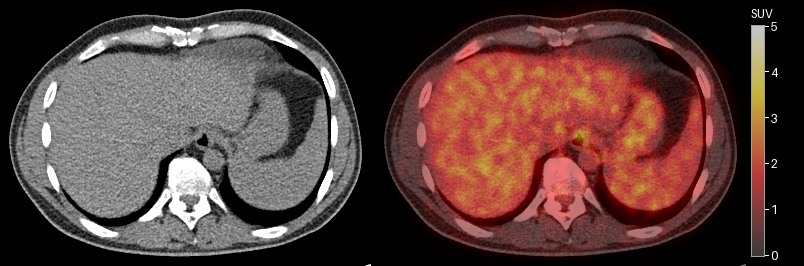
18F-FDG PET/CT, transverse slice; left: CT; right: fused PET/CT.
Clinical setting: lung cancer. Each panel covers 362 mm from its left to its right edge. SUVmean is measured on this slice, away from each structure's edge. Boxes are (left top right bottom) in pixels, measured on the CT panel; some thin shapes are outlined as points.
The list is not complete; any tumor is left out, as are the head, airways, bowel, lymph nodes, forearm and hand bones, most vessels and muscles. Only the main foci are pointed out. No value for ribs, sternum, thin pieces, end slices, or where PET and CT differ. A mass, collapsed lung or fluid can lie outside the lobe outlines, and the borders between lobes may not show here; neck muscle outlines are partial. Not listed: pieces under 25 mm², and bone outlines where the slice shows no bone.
Level of the lung bases and upper abdomen.
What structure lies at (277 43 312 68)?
Left upper lobe.
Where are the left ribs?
At (269 29 296 48) and (322 69 335 98) and (331 119 336 145) and (317 171 332 202) and (210 189 224 208) and (252 228 284 236).
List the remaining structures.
Sternum: (177 37 195 45)
Left deep back muscles: (197 217 245 244); SUVmean about 0.6
Inferior vena cava: (165 128 185 147); SUVmean about 1.7
Left lower lobe: outline 328,149 327,167 315,198 304,212 281,224 245,221 229,207 220,192 225,172 233,192 249,206 266,211 293,208 313,192 322,175 and (303 66 322 82) and (326 96 328 115); SUVmean about 0.8
Aorta: (203 149 224 170); SUVmean about 1.4
Stomach: (232 92 288 161); SUVmean about 2.3
Spleen: (231 114 325 208); SUVmean about 2.0
Right deep back muscles: (137 217 187 242); SUVmean about 0.6
Liver: (51 52 244 216); SUVmean about 2.1
Right ribs: (79 42 102 59) and (43 83 54 107) and (43 125 50 147) and (48 166 58 192) and (140 189 169 221) and (83 220 116 236)
Right lower lobe: outline 172,154 158,196 138,218 125,224 106,225 82,212 99,219 119,219 136,213 156,190 160,165
Vertebrae (parts of two levels): (169 159 208 185) and (169 196 185 208) and (197 197 208 208) and (169 206 208 227)